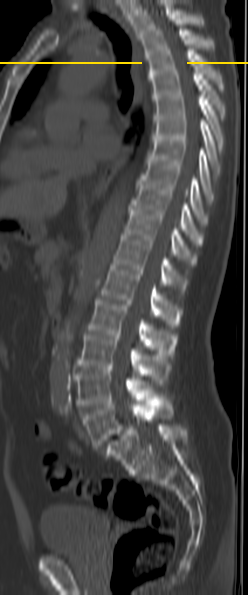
Sagittal CT along the spine; the yellow line, broken over the vertebra, marks the level of the next picture.
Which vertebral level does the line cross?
The line runs through the body of T4.
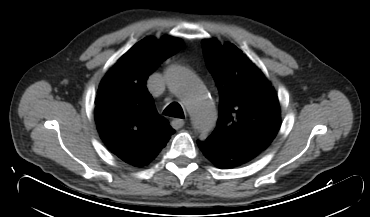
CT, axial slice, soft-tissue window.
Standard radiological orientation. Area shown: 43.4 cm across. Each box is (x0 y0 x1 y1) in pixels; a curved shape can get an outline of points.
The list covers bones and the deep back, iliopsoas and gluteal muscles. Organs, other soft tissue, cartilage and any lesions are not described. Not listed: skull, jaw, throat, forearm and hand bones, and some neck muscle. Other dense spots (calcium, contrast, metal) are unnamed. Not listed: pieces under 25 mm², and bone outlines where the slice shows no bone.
[{"structure": "T4", "location": "(168 133 195 158) and (166 165 196 182)"}, {"structure": "part of T5", "location": "(168 163 176 167) and (188 164 195 167)"}, {"structure": "left rib 2", "location": "(243 45 267 75)"}, {"structure": "left rib 3", "location": "(279 88 288 105)"}, {"structure": "left rib 4", "location": "(281 116 293 135)"}, {"structure": "left rib 5", "location": "outline 269,155 270,159 262,167 244,176 220,178 211,172 211,169 245,168"}, {"structure": "right rib 2", "location": "(104 45 130 69)"}, {"structure": "right rib 3", "location": "(86 89 93 117)"}, {"structure": "right rib 4", "location": "(93 142 112 164)"}, {"structure": "right rib 5", "location": "(140 171 149 178)"}, {"structure": "sternum", "location": "(171 22 208 38)"}, {"structure": "left scapula", "location": "outline 317,125 324,126 325,131 313,135 307,148 295,159 282,166 276,172 273,181 255,184 259,177 273,172 299,154 307,145 310,134"}, {"structure": "right scapula", "location": "outline 50,120 57,122 61,141 72,155 91,169 109,173 111,179 103,174 85,176 84,167 62,147 57,132 45,126 45,123"}, {"structure": "left paraspinal muscles", "location": "(186 172 212 190)"}, {"structure": "right paraspinal muscles", "location": "(152 172 178 190)"}]